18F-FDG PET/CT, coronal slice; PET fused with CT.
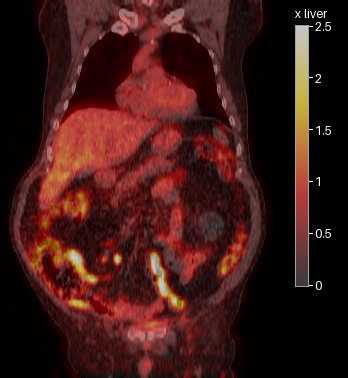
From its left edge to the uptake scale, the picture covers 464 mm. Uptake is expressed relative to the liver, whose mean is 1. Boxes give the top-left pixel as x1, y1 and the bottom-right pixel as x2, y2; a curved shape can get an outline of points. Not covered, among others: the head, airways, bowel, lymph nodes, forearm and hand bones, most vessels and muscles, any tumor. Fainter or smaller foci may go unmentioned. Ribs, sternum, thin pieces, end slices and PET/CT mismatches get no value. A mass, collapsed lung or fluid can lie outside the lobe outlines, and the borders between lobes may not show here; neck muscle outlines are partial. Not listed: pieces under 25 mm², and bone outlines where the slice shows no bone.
The plane lies in the front part of the trunk.
Urinary bladder x1=135 y1=322 x2=160 y2=330: peak uptake 1.4 times the liver's mean. Liver, x1=39 y1=109 x2=159 y2=208, mean uptake on this slice 1.0 times the whole liver's mean. Left lower lobe: x1=221 y1=116 x2=229 y2=124. Right middle lobe, x1=65 y1=78 x2=122 y2=118, mean uptake 0.3 times the liver's. Left upper lobe, x1=161 y1=34 x2=225 y2=118, mean uptake 0.2 times the liver's. Right upper lobe x1=78 y1=34 x2=137 y2=83: mean uptake 0.2 times the liver's. Pancreas outline 150,159 168,159 169,162 173,162 173,165 170,171 160,171 159,174 152,174 151,177 137,180 133,186 129,187 129,190 122,190 116,205 112,205 111,200 116,196 117,181 120,181 127,172 135,172 140,166 145,166: mean uptake 0.6 times the liver's. Spleen at x1=213 y1=128 x2=228 y2=143. Stomach x1=151 y1=128 x2=181 y2=158: mean uptake 0.7 times the liver's. Myocardium x1=152 y1=81 x2=197 y2=121: mean uptake 0.6 times the liver's. Right atrium, x1=115 y1=78 x2=139 y2=111, mean uptake 0.7 times the liver's. Left ventricle x1=162 y1=87 x2=189 y2=115: mean uptake 0.8 times the liver's. Right ventricle, x1=135 y1=91 x2=158 y2=121, mean uptake 0.7 times the liver's. Aorta at x1=133 y1=47 x2=152 y2=71 and x1=140 y1=81 x2=145 y2=86. Portal and splenic vein: x1=107 y1=147 x2=110 y2=149. Main pulmonary artery x1=147 y1=69 x2=163 y2=86: mean uptake 0.8 times the liver's. The left pubic bone near the pubic tubercle is at x1=148 y1=328 x2=165 y2=340, mean uptake 0.6 times the liver's. Right pubic bone near the pubic tubercle at x1=127 y1=328 x2=144 y2=340. Left clavicle at x1=164 y1=9 x2=183 y2=24. Right clavicle, x1=119 y1=9 x2=137 y2=27, mean uptake 0.5 times the liver's. Right ribs at x1=112 y1=25 x2=114 y2=30 and x1=100 y1=34 x2=102 y2=40 and x1=84 y1=47 x2=88 y2=55 and x1=78 y1=66 x2=80 y2=74 and x1=72 y1=81 x2=75 y2=93 and x1=64 y1=100 x2=67 y2=108 and x1=53 y1=122 x2=58 y2=130 and x1=48 y1=147 x2=50 y2=152. Left ribs: x1=176 y1=25 x2=184 y2=33 and x1=194 y1=34 x2=199 y2=43 and x1=209 y1=50 x2=213 y2=58 and x1=214 y1=66 x2=216 y2=74 and x1=217 y1=84 x2=219 y2=93 and x1=222 y1=100 x2=225 y2=108 and x1=229 y1=116 x2=233 y2=127 and x1=237 y1=144 x2=240 y2=155.
Further areas of uptake in the abdomen or pelvis: x1=152 y1=253 x2=167 y2=293, x1=69 y1=250 x2=80 y2=268, x1=172 y1=297 x2=178 y2=305, x1=89 y1=275 x2=93 y2=280 and x1=116 y1=256 x2=119 y2=261; highest among them: peak above 2.5 times the liver's mean, the top of the scale.